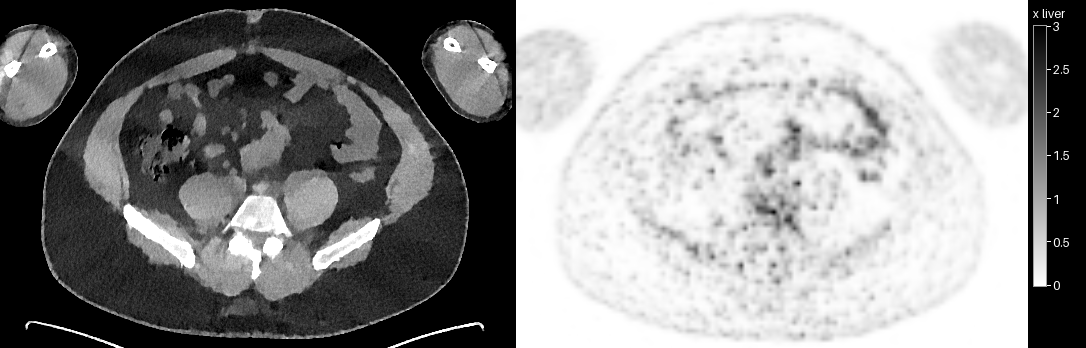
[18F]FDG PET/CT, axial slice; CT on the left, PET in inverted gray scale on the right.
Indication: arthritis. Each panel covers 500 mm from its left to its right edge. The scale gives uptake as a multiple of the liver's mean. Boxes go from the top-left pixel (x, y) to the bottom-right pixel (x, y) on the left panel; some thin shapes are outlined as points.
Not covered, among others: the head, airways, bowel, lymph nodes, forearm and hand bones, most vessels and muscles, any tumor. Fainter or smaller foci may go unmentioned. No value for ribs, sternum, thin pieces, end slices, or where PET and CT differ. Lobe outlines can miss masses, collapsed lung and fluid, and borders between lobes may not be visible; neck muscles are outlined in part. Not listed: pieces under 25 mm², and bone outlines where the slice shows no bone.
Lower abdomen, at the iliac crests.
The left iliac artery is at (267, 176) to (277, 193). Right iliac artery: (234, 177) to (245, 186). Left iliac vein: (254, 183) to (266, 192). Right iliac vein: (232, 186) to (243, 199). Left deep back muscles, (263, 254) to (311, 297), mean uptake 0.3 times the liver's. The right deep back muscles are at (200, 246) to (250, 293), mean uptake 0.4 times the liver's. The left gluteus medius is at (337, 249) to (368, 266). The right gluteus medius is at (126, 229) to (176, 265), mean uptake 0.2 times the liver's. Left psoas (283, 172) to (333, 226): mean uptake 0.3 times the liver's. Left iliopsoas: (331, 230) to (339, 237). The right psoas is at (181, 175) to (231, 225), mean uptake 0.2 times the liver's. Right iliacus: (152, 212) to (185, 236). Left ilium outline (378, 215) (381, 217) (380, 227) (372, 239) (341, 254) (323, 270) (313, 268) (312, 258) (319, 249) (334, 245): mean uptake 0.6 times the liver's. The right ilium is at outline (126, 202) (159, 229) (188, 242) (197, 260) (195, 267) (187, 268) (162, 244) (127, 224) (121, 211) (121, 205), mean uptake 0.8 times the liver's. Vertebra, (233, 197) to (286, 231) and outline (239, 240) (244, 240) (253, 252) (260, 255) (258, 276) (252, 276) (253, 258) (251, 256) (232, 253) (232, 249) and (264, 242) to (280, 254), mean uptake 1.3 times the liver's.